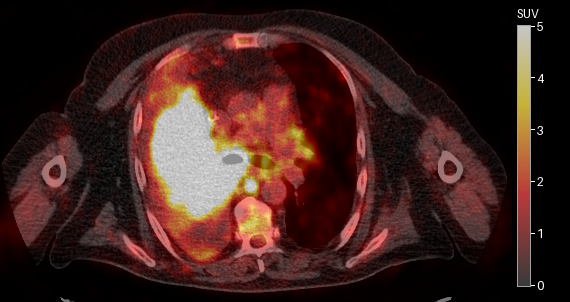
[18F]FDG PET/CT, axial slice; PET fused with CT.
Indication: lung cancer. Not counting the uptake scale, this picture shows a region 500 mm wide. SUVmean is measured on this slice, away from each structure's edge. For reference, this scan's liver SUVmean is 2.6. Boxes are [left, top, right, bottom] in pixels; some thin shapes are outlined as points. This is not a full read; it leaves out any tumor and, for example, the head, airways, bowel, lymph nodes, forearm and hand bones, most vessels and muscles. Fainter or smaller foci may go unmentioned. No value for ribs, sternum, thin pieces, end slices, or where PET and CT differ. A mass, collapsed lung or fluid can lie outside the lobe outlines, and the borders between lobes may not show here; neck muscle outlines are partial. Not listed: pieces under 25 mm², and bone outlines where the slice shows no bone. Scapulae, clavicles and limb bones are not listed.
Thoracic level.
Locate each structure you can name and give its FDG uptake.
Structures:
- Left lower lobe: [284, 162, 354, 246]; SUVmean 0.6, well below the liver
- Left upper lobe: [277, 44, 356, 177]; SUVmean 0.6, well below the liver
- Aorta: [228, 93, 257, 123] and [261, 178, 287, 203]; SUVmean 1.6, below the liver
- Pulmonary artery: [232, 86, 300, 181]; SUVmean 1.7, below the liver
- Left deep back muscles: [266, 255, 299, 271]; SUVmean 0.5
- Right deep back muscles: [217, 256, 256, 275]; SUVmean 0.8
- Sternum: [233, 33, 260, 47]
- Vertebrae (parts of two levels): [229, 198, 283, 260] and [258, 260, 263, 271]; SUVmean 2.7
- Right ribs: [157, 50, 185, 69] and [134, 104, 140, 135] and [135, 159, 145, 191] and [149, 213, 179, 258]
- Left ribs: [324, 52, 356, 98] and [357, 130, 364, 157] and [357, 170, 365, 197] and [335, 213, 357, 249] and [274, 229, 279, 237]
An area of increased uptake lies in the chest, right of the midline, covering [151, 88, 251, 218]; peak above SUV 5, the top of the scale. A focus of increased uptake lies in the chest, near the midline, at [244, 178, 257, 193]; peak above SUV 5, the top of the scale. A focus of increased uptake lies in the chest, near the midline, at [263, 156, 268, 167]; peak SUV 4.4 in this picture. A focus of increased uptake lies in the chest, left of the midline, next to the left upper lobe and the pulmonary artery, at [293, 130, 301, 138]; peak SUV 4.0 in this picture.